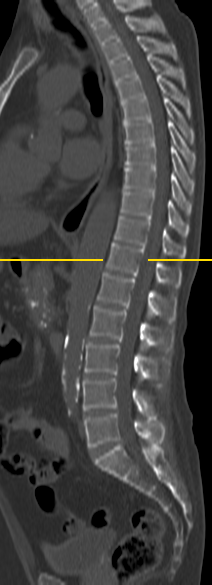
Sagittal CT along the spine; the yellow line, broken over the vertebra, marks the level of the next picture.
The line runs through the body of T12.
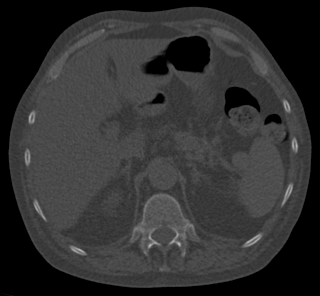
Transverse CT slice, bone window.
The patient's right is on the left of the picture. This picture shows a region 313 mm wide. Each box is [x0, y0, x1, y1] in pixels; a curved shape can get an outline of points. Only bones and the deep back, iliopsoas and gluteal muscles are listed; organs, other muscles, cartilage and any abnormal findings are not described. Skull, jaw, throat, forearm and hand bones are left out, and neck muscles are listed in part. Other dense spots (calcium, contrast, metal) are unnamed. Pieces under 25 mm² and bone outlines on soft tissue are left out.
[{"structure": "T12 vertebra", "location": "[140, 194, 188, 254]"}, {"structure": "left 8th rib", "location": "[283, 98, 290, 111]"}, {"structure": "left 9th rib", "location": "[292, 137, 297, 151]"}, {"structure": "left 10th rib", "location": "[281, 181, 293, 205]"}, {"structure": "left 11th rib", "location": "[243, 232, 262, 247]"}, {"structure": "left 12th rib", "location": "[188, 225, 195, 235]"}, {"structure": "right 7th rib", "location": "[49, 69, 57, 77]"}, {"structure": "right 8th rib", "location": "[29, 109, 34, 122]"}, {"structure": "right 9th rib", "location": "[24, 149, 29, 164]"}, {"structure": "right 10th rib", "location": "[33, 198, 45, 219]"}, {"structure": "right 11th rib", "location": "[69, 246, 85, 254]"}, {"structure": "right 12th rib", "location": "[131, 228, 139, 241]"}, {"structure": "left deep back muscles", "location": "[172, 248, 234, 271]"}, {"structure": "right deep back muscles", "location": "[97, 251, 157, 271]"}]